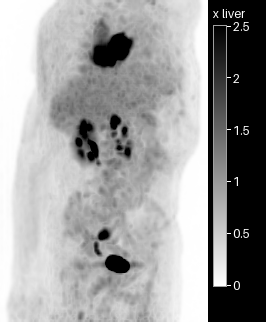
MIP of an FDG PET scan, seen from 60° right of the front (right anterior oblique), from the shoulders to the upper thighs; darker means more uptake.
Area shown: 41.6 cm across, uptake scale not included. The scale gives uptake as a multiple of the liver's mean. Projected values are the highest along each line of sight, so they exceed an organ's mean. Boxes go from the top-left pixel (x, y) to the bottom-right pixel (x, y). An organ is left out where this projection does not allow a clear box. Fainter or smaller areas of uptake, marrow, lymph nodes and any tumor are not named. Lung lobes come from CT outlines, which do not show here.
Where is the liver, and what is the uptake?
At (48, 69) to (164, 137); projected value about 1.2 x the liver's mean.
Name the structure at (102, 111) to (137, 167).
Left kidney, peak over 2.5 x liver, where the scale ends.
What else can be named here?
Heart: (107, 49) to (179, 102); peak uptake 1.3 times the liver's mean
Right kidney: (66, 115) to (106, 170); peak over 2.5 x liver, where the scale ends
Urinary bladder: (100, 254) to (133, 275); peak over 2.5 x liver, where the scale ends
An area of increased uptake lies in the chest, left of the midline, covering (87, 19) to (135, 70); peak over 2.5 x liver, where the scale ends.
Further areas of uptake project over the abdomen or pelvis at (97, 229) to (110, 240) and (93, 241) to (101, 255); brightest of these: peak over 2.5 x liver, where the scale ends.